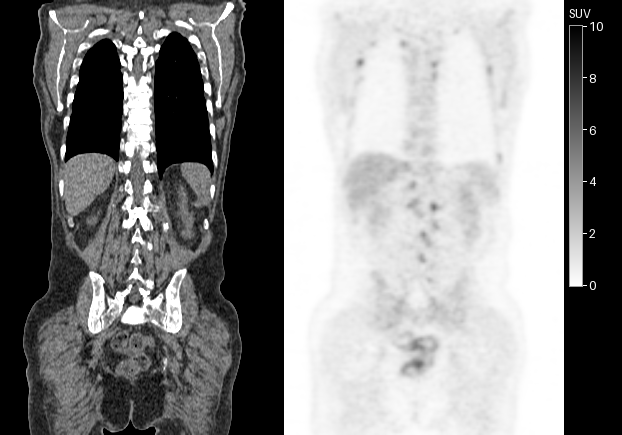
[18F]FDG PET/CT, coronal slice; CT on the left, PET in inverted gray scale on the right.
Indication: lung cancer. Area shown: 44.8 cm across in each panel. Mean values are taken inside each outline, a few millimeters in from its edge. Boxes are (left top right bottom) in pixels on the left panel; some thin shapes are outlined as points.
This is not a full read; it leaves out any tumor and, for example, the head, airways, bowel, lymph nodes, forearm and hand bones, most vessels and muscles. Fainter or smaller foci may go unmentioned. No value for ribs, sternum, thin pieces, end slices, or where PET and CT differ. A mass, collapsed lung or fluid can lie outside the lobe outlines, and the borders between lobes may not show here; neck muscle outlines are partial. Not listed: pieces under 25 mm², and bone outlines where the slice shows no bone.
The plane lies in the back part of the trunk.
| Structure | Location | Uptake |
|---|---|---|
| left kidney | (178 187 191 237) | - |
| right kidney | (87 216 95 224) | - |
| liver | (63 152 114 215) | SUVmean 2.4 |
| left lower lobe | (154 34 212 175) | SUVmean 0.4 |
| right lower lobe | (66 41 122 158) | SUVmean 0.4 |
| spleen | (180 163 210 203) | SUVmean 1.8 |
| left deep back muscles | (143 229 168 280) and (143 13 161 42) | SUVmean 1.0 |
| right deep back muscles | (101 214 131 288) and (117 17 136 42) | SUVmean 1.0 |
| left gluteus maximus | (164 309 228 434) | SUVmean 0.9 |
| right gluteus maximus | (38 306 100 434) | SUVmean 0.9 |
| left gluteus medius | (180 277 198 327) | SUVmean 1.1 |
| right gluteus medius | (75 277 92 323) | SUVmean 1.1 |
| left ilium | (165 268 185 333) | SUVmean 1.8 |
| right ilium | (88 272 103 333) | SUVmean 1.8 |
| sacrum | (121 292 166 329) and (101 298 122 329) | SUVmean 2.0 |
| left scapula | outline 229,2 232,6 231,10 225,18 215,24 213,30 219,45 220,56 220,104 217,106 220,71 217,45 212,36 212,28 210,25 204,27 197,23 196,25 188,25 187,19 191,17 194,21 217,21 | - |
| right scapula | outline 49,11 54,11 56,20 63,28 78,28 84,21 89,22 83,31 65,32 63,53 58,67 57,91 62,105 59,111 57,110 57,66 63,46 64,32 59,24 52,20 | - |
| vertebrae (parts of 16 levels) | (139 11 142 18) and (138 26 141 35) and (153 30 158 38) and (133 37 144 46) and (122 45 136 57) and (141 47 152 57) and (127 58 131 70) and (143 58 145 70) and (127 77 147 91) and (127 94 148 108) and (127 109 150 123) and (127 126 149 140) and (125 142 149 156) and (125 161 130 171) and (143 161 148 171) and (125 180 131 192) and (143 180 151 192) and outline 146,195 150,203 156,204 158,209 156,211 151,209 145,212 145,230 138,216 135,217 130,226 127,226 129,212 123,209 122,204 128,197 131,210 135,206 137,208 140,206 144,210 and (122 219 126 226) and (147 219 152 230) and (163 223 167 230) and (131 229 144 243) and (148 244 151 248) and (131 249 140 263) and outline 134,268 136,268 137,273 143,279 147,279 149,286 146,286 140,278 132,278 131,276 129,278 and (150 281 153 288) and (118 285 130 297) and (139 289 148 295) | SUVmean 1.9 |
| right ribs | (89 30 106 36) and (113 41 121 48) and (78 43 89 51) and (120 54 125 66) and (73 58 81 68) and (123 71 126 83) and (70 75 78 87) and (124 88 126 98) and (66 94 73 106) and (124 105 126 113) and (63 116 69 128) and (123 122 126 130) and (120 141 123 149) and (61 144 65 158) and (118 163 122 171) and (59 180 62 194) and (68 217 72 226) | - |
| left ribs | (176 21 191 29) and (159 30 169 36) and (188 36 199 48) and (154 45 159 51) and (198 52 205 63) and (148 56 153 66) and (201 67 208 78) and (148 73 150 81) and (204 84 209 95) and (149 90 151 95) and (206 101 211 115) and (209 124 214 140) and (151 142 153 151) and (212 150 216 166) and (149 163 155 171) and (210 186 213 196) and (204 219 206 228) | - |
There is also increased uptake at (126 360 138 368) and (128 341 139 350) (brightest of these: peak SUV 5.9 in this picture), outside the named organs.